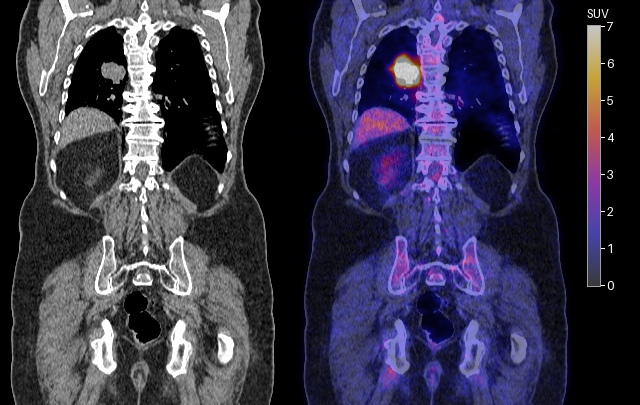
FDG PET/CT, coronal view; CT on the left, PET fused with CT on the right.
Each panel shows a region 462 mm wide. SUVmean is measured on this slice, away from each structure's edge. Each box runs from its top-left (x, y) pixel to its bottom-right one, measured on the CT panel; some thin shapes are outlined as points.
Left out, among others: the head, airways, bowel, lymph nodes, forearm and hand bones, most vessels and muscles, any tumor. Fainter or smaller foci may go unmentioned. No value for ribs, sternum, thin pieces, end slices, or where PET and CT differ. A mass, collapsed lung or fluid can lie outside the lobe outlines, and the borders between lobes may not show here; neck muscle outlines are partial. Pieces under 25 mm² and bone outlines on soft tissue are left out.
The plane lies in the back part of the trunk.
Liver, (59, 107) to (114, 147), SUVmean 3.0. Left lower lobe, (152, 28) to (227, 171), SUVmean 0.7, well below the liver. Right lower lobe, (66, 54) to (122, 123) and (115, 49) to (123, 55), SUVmean 0.7, well below the liver. The left upper lobe is at outline (174, 26) (181, 30) (190, 30) (196, 36) (206, 70) (197, 65). Right upper lobe (79, 26) to (122, 57): SUVmean 0.7, well below the liver. Left deep back muscles (148, 189) to (184, 258) and (148, 0) to (166, 18): SUVmean 1.1. Right deep back muscles (103, 195) to (140, 260) and (120, 0) to (139, 18): SUVmean 1.0. The left gluteus maximus is at (214, 268) to (245, 338) and (202, 371) to (235, 404), SUVmean 0.8. Right gluteus maximus (38, 262) to (80, 404): SUVmean 0.8. Left gluteus medius, (185, 242) to (210, 295), SUVmean 1.1. Right gluteus medius, (83, 240) to (102, 288), SUVmean 1.0. Left hip bone, (167, 319) to (191, 378), SUVmean 1.0. The left ilium is at (169, 236) to (191, 295), SUVmean 2.0. Right hip bone, (91, 319) to (116, 374), SUVmean 1.1. The right ilium is at (94, 234) to (114, 293), SUVmean 2.1. Sacrum, outline (140, 261) (158, 264) (159, 266) (163, 264) (169, 275) (175, 279) (174, 291) (164, 286) (158, 270) (155, 267) (150, 267) (147, 263) (139, 263) (129, 269) (121, 284) (111, 290) (109, 277) (114, 276) (123, 264) (127, 266) and (133, 272) to (151, 284), SUVmean 1.6. Left femur (218, 332) to (232, 363): SUVmean 0.6. The left scapula is at outline (224, 2) (228, 2) (228, 12) (223, 22) (223, 29) (224, 30) (224, 35) (226, 37) (226, 46) (227, 47) (227, 57) (228, 58) (228, 65) (229, 66) (229, 70) (228, 71) (228, 80) (230, 82) (230, 85) (231, 86) (231, 89) (232, 90) (232, 100) (231, 102) (228, 102) (227, 100) (227, 97) (226, 96) (226, 94) (227, 93) (227, 90) (229, 89) (229, 81) (227, 78) (227, 73) (228, 72) (228, 66) (227, 65) (227, 62) (226, 61) (226, 47) (225, 46) (225, 39) (224, 38) (224, 34) (222, 31) (221, 24) (220, 22) (216, 20) (215, 18) (213, 18) (212, 16) (208, 16) (207, 14) (205, 14) (205, 13) (203, 12) (203, 11) (204, 11) (205, 9) (211, 9) (212, 11) (217, 11) (218, 9) (220, 9) (221, 8), SUVmean 1.1. The right scapula is at outline (59, 0) (67, 0) (67, 3) (68, 4) (68, 6) (70, 10) (72, 11) (73, 13) (76, 13) (77, 15) (78, 13) (82, 13) (83, 11) (92, 11) (92, 12) (91, 14) (87, 14) (86, 16) (75, 16) (74, 18) (72, 18) (71, 20) (67, 22) (63, 30) (63, 35) (59, 37) (59, 40) (58, 41) (58, 50) (56, 52) (56, 59) (55, 60) (55, 63) (53, 66) (53, 68) (52, 70) (50, 71) (47, 77) (47, 81) (46, 82) (46, 85) (45, 86) (45, 91) (44, 93) (42, 94) (42, 95) (40, 95) (39, 88) (40, 87) (40, 79) (41, 78) (41, 75) (42, 74) (42, 69) (44, 69) (45, 71) (48, 71) (49, 69) (51, 68) (51, 66) (53, 65) (54, 63) (54, 58) (56, 55) (56, 51) (57, 50) (57, 43) (59, 40) (59, 37) (62, 33) (62, 30) (64, 27) (64, 24) (65, 23) (65, 17) (64, 16) (63, 9) (60, 5) (60, 2), SUVmean 1.1. Vertebrae (parts of 16 levels) (141, 2) to (147, 10) and (163, 11) to (166, 14) and (137, 13) to (149, 23) and (123, 17) to (140, 31) and (146, 22) to (162, 33) and (128, 32) to (151, 51) and (127, 52) to (151, 68) and (128, 69) to (151, 81) and (123, 82) to (149, 95) and (122, 94) to (156, 108) and (124, 107) to (162, 121) and (123, 122) to (163, 141) and (123, 141) to (157, 158) and (128, 161) to (138, 173) and (146, 161) to (154, 173) and (120, 178) to (135, 190) and (150, 178) to (158, 188) and (145, 180) to (149, 188) and (162, 184) to (168, 188) and (139, 187) to (146, 201) and (141, 206) to (147, 220) and (142, 225) to (146, 231) and (143, 246) to (147, 254): SUVmean 2.1. Right ribs: (110, 19) to (123, 27) and (85, 26) to (99, 36) and (123, 32) to (130, 42) and (73, 45) to (81, 57) and (124, 47) to (126, 53) and (67, 64) to (72, 74) and (64, 79) to (69, 87) and (61, 92) to (66, 104) and (59, 111) to (63, 123) and (54, 131) to (58, 143) and (51, 161) to (55, 171) and (124, 165) to (126, 171) and (60, 191) to (64, 198). Left ribs: (163, 21) to (173, 29) and (193, 26) to (204, 35) and (150, 36) to (158, 46) and (202, 39) to (209, 50) and (205, 54) to (212, 65) and (209, 69) to (215, 80) and (213, 84) to (217, 93) and (216, 101) to (221, 113) and (221, 122) to (226, 132) and (227, 152) to (231, 162) and (156, 167) to (161, 173) and (218, 184) to (222, 192).
A focus of increased uptake lies in the right lung field, in or next to the right lower lobe, at (96, 54) to (128, 87); peak above SUV 7, the top of the scale.